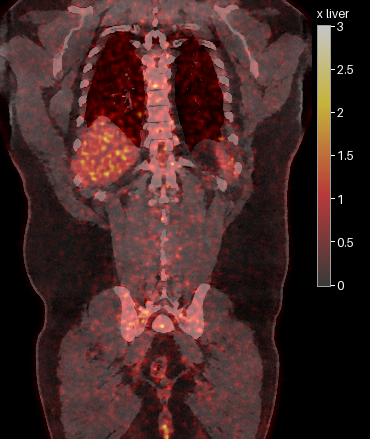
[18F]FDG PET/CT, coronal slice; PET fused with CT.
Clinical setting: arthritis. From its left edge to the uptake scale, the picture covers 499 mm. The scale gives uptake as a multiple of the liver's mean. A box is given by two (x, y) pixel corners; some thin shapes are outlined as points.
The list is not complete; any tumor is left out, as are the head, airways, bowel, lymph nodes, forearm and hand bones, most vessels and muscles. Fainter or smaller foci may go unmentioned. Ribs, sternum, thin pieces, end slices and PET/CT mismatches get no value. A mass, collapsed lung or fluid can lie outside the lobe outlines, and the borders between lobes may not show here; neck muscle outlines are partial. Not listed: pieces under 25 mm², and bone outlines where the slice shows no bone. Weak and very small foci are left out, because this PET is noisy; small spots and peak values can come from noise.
The plane lies in the back part of the trunk.
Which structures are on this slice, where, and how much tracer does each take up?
Outlined structures:
Liver: (77, 119)-(137, 183); here 1.1 times the whole liver's mean
Left lower lobe: (175, 38)-(223, 149); mean uptake 0.4 times the liver's
Right lower lobe: (85, 55)-(143, 145); mean uptake 0.5 times the liver's
Right upper lobe: (96, 33)-(134, 65); mean uptake 0.5 times the liver's
Spleen: (216, 148)-(231, 174)
Left deep back muscles: (167, 180)-(220, 299) and (158, 0)-(179, 32); mean uptake 0.3 times the liver's
Right deep back muscles: (110, 190)-(160, 302) and (129, 0)-(152, 32); mean uptake 0.3 times the liver's
Left gluteus maximus: (191, 321)-(260, 438); mean uptake 0.3 times the liver's
Right gluteus maximus: (60, 330)-(135, 438); mean uptake 0.3 times the liver's
Left gluteus medius: (204, 288)-(231, 328); mean uptake 0.2 times the liver's
Right gluteus medius: (83, 288)-(121, 339); mean uptake 0.3 times the liver's
Left ilium: (186, 283)-(209, 337); mean uptake 0.7 times the liver's
Right ilium: (113, 285)-(134, 340); mean uptake 0.8 times the liver's
Sacrum: (133, 304)-(160, 334) and outline (165, 304) (170, 308) (175, 306) (178, 309) (181, 308) (181, 314) (192, 321) (190, 333) (180, 327) (175, 315) (165, 307) and (152, 315)-(173, 332); mean uptake 0.9 times the liver's
Left scapula: outline (215, 4) (222, 8) (229, 4) (235, 4) (235, 7) (228, 11) (226, 18) (231, 27) (237, 30) (239, 34) (242, 34) (249, 55) (256, 60) (256, 77) (250, 70) (250, 58) (244, 47) (243, 40) (230, 29) (222, 16) (215, 10); mean uptake 0.5 times the liver's
Right scapula: outline (71, 5) (76, 5) (79, 8) (86, 8) (90, 5) (92, 10) (83, 16) (79, 28) (73, 29) (68, 36) (66, 47) (62, 51) (61, 68) (54, 75) (53, 60) (55, 56) (60, 54) (66, 35) (71, 29) (78, 26) (80, 22) (80, 15) (75, 10) (69, 9); mean uptake 0.5 times the liver's
Vertebrae (parts of 17 levels): (152, 6)-(156, 10) and (152, 18)-(157, 25) and (133, 24)-(139, 33) and (172, 24)-(174, 29) and (144, 30)-(165, 39) and (143, 39)-(151, 48) and (159, 39)-(169, 47) and (146, 56)-(167, 72) and (146, 74)-(167, 89) and (147, 90)-(168, 104) and (147, 105)-(169, 119) and (147, 123)-(171, 138) and (149, 139)-(159, 152) and (164, 139)-(172, 148) and (166, 155)-(178, 183) and (149, 158)-(160, 185) and (149, 174)-(154, 188) and (172, 174)-(178, 189) and (159, 186)-(167, 202) and (175, 198)-(178, 202) and (149, 199)-(151, 204) and (161, 209)-(165, 220) and (161, 229)-(165, 242) and (161, 249)-(165, 262) and (161, 268)-(165, 279) and (161, 288)-(165, 297); mean uptake 0.8 times the liver's
Right ribs: (101, 25)-(130, 35) and (134, 41)-(139, 47) and (88, 48)-(97, 57) and (141, 55)-(145, 64) and (83, 64)-(91, 72) and (143, 71)-(145, 77) and (80, 80)-(87, 88) and (79, 96)-(85, 105) and (77, 116)-(82, 125) and (74, 139)-(79, 150) and (144, 139)-(148, 147) and (140, 161)-(147, 169) and (74, 175)-(81, 185) and (94, 191)-(105, 200)
Left ribs: (186, 24)-(198, 29) and (202, 40)-(214, 49) and (173, 41)-(180, 45) and (166, 54)-(173, 63) and (214, 59)-(222, 68) and (167, 69)-(170, 78) and (219, 76)-(228, 85) and (224, 93)-(231, 102) and (225, 111)-(231, 122) and (171, 123)-(173, 129) and (228, 134)-(236, 144) and (172, 135)-(178, 145) and (178, 158)-(192, 165) and (235, 163)-(240, 174) and (217, 179)-(226, 190)